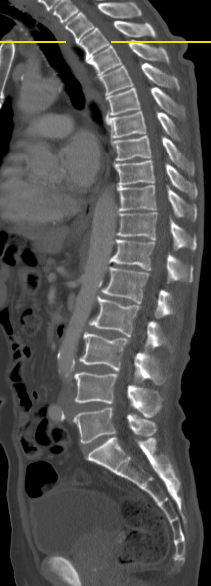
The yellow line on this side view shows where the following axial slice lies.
The slice is at T3.
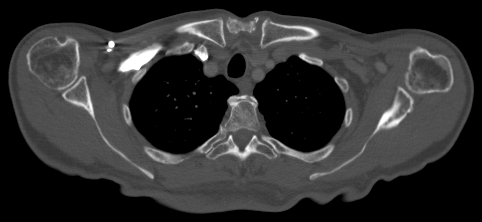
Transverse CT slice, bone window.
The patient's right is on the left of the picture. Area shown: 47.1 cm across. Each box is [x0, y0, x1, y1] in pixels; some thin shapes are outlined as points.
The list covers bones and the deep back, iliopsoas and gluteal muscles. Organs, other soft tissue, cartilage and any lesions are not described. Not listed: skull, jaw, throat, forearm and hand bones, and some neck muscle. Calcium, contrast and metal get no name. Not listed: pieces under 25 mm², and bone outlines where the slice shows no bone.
Part of T2 at [232, 95, 247, 98]. T3 vertebra: [224, 99, 259, 131]. Part of T4 at [206, 135, 276, 159]. Left 1st rib: [298, 53, 322, 65]. Left 2nd rib at [335, 76, 348, 91]. The left 3rd rib is at [345, 109, 351, 126]. The left 4th rib is at outline 259,132 304,153 316,152 329,144 333,148 322,159 306,162 290,154 278,153 261,138. Right 1st rib at [166, 43, 193, 54]. Right 2nd rib: [132, 72, 145, 82]. Right 3rd rib at [123, 104, 130, 125]. Right 4th rib: [144, 147, 182, 163] and outline 222,127 225,128 226,133 221,140 206,153 194,153 194,150 216,135. The sternum is at [225, 19, 257, 33]. Left clavicle at [261, 20, 321, 46]. The right clavicle is at [171, 18, 225, 46]. The left humerus is at [404, 46, 454, 95]. Right humerus: [26, 36, 80, 90]. The left scapula is at outline 398,86 403,87 412,96 412,109 394,127 375,134 362,152 351,161 334,171 311,178 315,172 335,168 362,148 383,112 391,104. The right scapula is at outline 81,75 86,79 94,114 105,137 132,162 150,171 151,178 112,149 93,119 63,97 63,91. Left deep back muscles: [248, 155, 274, 175]. Right deep back muscles: [204, 155, 239, 175].